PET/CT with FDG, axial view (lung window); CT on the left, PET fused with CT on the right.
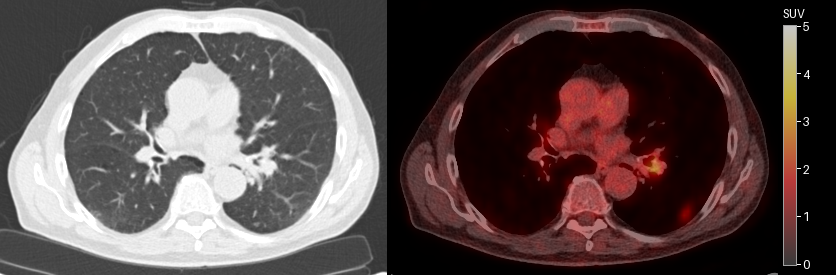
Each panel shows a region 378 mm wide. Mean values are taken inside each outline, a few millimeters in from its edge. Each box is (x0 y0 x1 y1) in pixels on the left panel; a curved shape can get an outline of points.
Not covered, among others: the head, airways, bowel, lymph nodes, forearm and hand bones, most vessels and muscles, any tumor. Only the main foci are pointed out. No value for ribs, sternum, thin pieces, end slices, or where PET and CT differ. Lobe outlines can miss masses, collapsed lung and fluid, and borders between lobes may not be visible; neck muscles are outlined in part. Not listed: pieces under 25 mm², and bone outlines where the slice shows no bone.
Thoracic level.
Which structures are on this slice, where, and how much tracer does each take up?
[{"structure": "left lower lobe", "location": "(222 120 337 233) and (253 156 261 162)", "uptake": "SUVmean 0.3"}, {"structure": "right lower lobe", "location": "(65 145 204 233)", "uptake": "SUVmean 0.3"}, {"structure": "right middle lobe", "location": "(64 65 167 153)", "uptake": "SUVmean 0.3"}, {"structure": "left upper lobe", "location": "(199 32 335 155)", "uptake": "SUVmean 0.3"}, {"structure": "right upper lobe", "location": "(104 31 207 98)", "uptake": "SUVmean 0.2"}, {"structure": "left atrium", "location": "(211 140 216 145)"}, {"structure": "aorta", "location": "(168 79 207 118) and (214 168 246 199)", "uptake": "SUVmean 1.5"}, {"structure": "pulmonary artery", "location": "(207 85 236 125) and (187 133 198 141)", "uptake": "SUVmean 1.6"}, {"structure": "left deep back muscles", "location": "(204 231 241 250)", "uptake": "SUVmean 0.7"}, {"structure": "right deep back muscles", "location": "(154 231 192 250)", "uptake": "SUVmean 0.6"}, {"structure": "left scapula", "location": "(329 160 361 202)"}, {"structure": "right scapula", "location": "outline 37,164 40,167 44,181 57,192 64,207 69,212 78,215 80,221 62,209 57,195 52,190 36,181 34,168"}, {"structure": "sternum", "location": "(181 17 219 31)"}, {"structure": "vertebrae (parts of two levels)", "location": "(175 178 215 213) and (176 222 215 238) and (196 240 201 249)", "uptake": "SUVmean 1.2"}, {"structure": "right ribs", "location": "(96 45 118 67) and (57 105 70 132) and (56 156 66 185) and (76 203 101 232) and (163 206 177 229)"}, {"structure": "left ribs", "location": "(319 65 338 95) and (336 128 344 159) and (308 182 330 221) and (213 209 267 241)"}]
Focal uptake in the chest, left of the midline, next to the left lower lobe, at (259 164 266 171): peak SUV 2.9 in this picture.